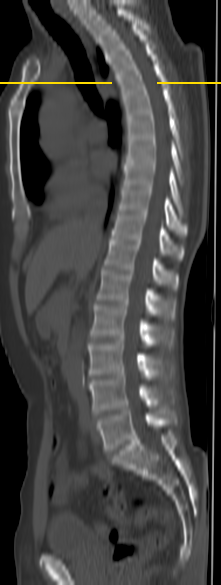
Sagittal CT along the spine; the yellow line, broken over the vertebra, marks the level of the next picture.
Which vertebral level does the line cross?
The line crosses the T5 vertebral body.
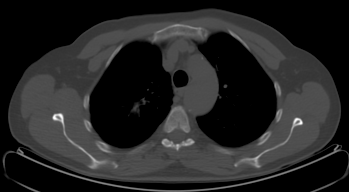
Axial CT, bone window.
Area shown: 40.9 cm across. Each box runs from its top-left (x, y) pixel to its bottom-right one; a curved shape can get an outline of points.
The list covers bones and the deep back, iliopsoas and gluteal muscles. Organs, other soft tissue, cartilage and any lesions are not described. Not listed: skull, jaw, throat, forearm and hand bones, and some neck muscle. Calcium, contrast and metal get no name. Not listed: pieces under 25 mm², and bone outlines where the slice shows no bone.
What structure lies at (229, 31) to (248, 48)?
Left 2nd rib.
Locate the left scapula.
Outline (296, 117) (302, 123) (292, 131) (283, 144) (263, 157) (258, 171) (249, 163) (242, 163) (236, 167) (235, 163) (240, 158) (253, 157) (281, 143) (288, 136).
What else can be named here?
Left 6th rib: (218, 149) to (230, 153)
Right 2nd rib: (106, 45) to (121, 66)
Right 4th rib: (84, 120) to (91, 131)
Sternum: (155, 23) to (199, 39)
Left deep back muscles: (180, 147) to (207, 164)
Right 5th rib: (96, 141) to (111, 152)
Right 3rd rib: (84, 95) to (88, 108)
Right deep back muscles: (147, 147) to (173, 162)
Left 3rd rib: (275, 82) to (280, 96)
T5 vertebra: (164, 107) to (189, 132) and (162, 139) to (193, 149)
Right scapula: outline (55, 113) (63, 115) (64, 129) (75, 143) (98, 159) (113, 160) (116, 163) (115, 171) (91, 171) (87, 158) (68, 140) (61, 126) (52, 118)
Left 5th rib: (257, 132) to (270, 144)
Left 4th rib: (275, 109) to (281, 121)